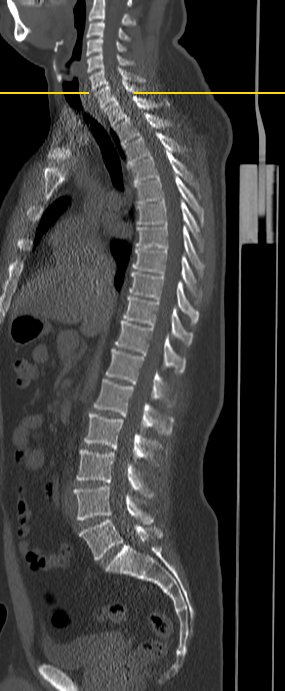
The yellow line on this side view shows where the following axial slice lies.
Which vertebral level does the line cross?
The slice is at C7.
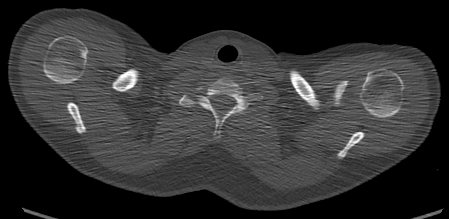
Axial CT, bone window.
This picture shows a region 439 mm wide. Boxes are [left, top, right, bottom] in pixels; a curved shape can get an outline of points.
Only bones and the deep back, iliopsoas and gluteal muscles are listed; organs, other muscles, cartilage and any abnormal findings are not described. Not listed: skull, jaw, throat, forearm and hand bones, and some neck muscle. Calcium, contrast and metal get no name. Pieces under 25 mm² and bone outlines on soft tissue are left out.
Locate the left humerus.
At [359, 68, 404, 118].
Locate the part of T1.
At [180, 95, 197, 107].
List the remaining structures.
C7 vertebra: outline 218,79 230,79 239,85 241,96 257,93 259,98 249,100 247,109 228,115 215,126 215,119 225,116 237,104 230,95 206,94 209,84 and [197, 96, 217, 117]
Right clavicle: [109, 68, 139, 91]
Left scapula: [325, 79, 360, 115] and [337, 131, 365, 158]
Right deep back muscles (part): [185, 113, 210, 144]
Left clavicle: [289, 69, 322, 108]
Right scapula: [66, 102, 85, 134] and [80, 76, 109, 89]
Right humerus: [43, 36, 88, 84]
Left deep back muscles (part): [225, 119, 250, 151]